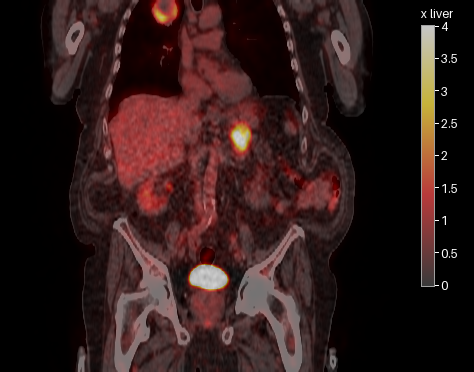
[18F]FDG PET/CT, coronal view; fused image.
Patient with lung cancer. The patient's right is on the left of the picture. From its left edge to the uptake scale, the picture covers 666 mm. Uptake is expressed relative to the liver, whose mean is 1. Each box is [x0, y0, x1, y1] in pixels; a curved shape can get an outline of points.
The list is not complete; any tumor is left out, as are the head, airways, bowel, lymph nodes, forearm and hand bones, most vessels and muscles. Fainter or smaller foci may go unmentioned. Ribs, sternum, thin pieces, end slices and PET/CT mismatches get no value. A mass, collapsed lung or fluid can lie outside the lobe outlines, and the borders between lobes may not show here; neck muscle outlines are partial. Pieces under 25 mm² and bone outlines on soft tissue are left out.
The plane lies in the middle of the trunk.
Outlined structures:
- Urinary bladder: [190, 269, 225, 290]; peak above 4 times the liver's mean, the top of the scale
- Left kidney: [245, 169, 270, 208]
- Right kidney: [137, 175, 166, 215]; mean uptake 1.3 times the liver's
- Liver: [108, 94, 186, 190] and [191, 116, 201, 130]; mean uptake on this slice 1.0 times the whole liver's mean
- Left lower lobe: [258, 69, 297, 99] and [281, 56, 287, 62]; mean uptake 0.1 times the liver's
- Right lower lobe: outline 128,81 177,81 179,90 178,93 168,93 167,96 161,96 160,93 128,93 127,96 123,96 122,99 118,100 115,112 111,118 108,118 109,109 112,105 114,84 127,84; mean uptake 0.3 times the liver's
- Right middle lobe: [115, 41, 178, 83]; mean uptake 0.3 times the liver's
- Left upper lobe: [219, 0, 290, 87]; mean uptake 0.2 times the liver's
- Right upper lobe: [124, 0, 183, 43]; mean uptake 0.2 times the liver's
- Pancreas: [254, 141, 270, 162]; mean uptake 0.3 times the liver's
- Spleen: [284, 119, 295, 133]
- Stomach: [221, 106, 258, 127]; mean uptake 0.6 times the liver's; within 1 cm of its outline or inside it: peak uptake 3.6 times the liver's mean
- Myocardium: outline 229,69 239,69 240,72 246,72 252,81 250,96 247,99 242,99 241,102 224,102 223,99 217,96 216,91 219,91 224,97 231,97 233,100 234,97 241,97 247,90 247,84 243,78 239,77 238,74 229,74
- Left atrium: [214, 75, 221, 87]
- Right atrium: [180, 66, 209, 99]; mean uptake 0.8 times the liver's
- Left ventricle: [217, 72, 246, 99]; mean uptake 0.6 times the liver's
- Aorta: [203, 147, 219, 215] and [199, 6, 221, 27] and [200, 59, 208, 71]; mean uptake 0.8 times the liver's
- Left iliac artery: [231, 238, 236, 249] and [240, 250, 243, 258]
- Left common iliac artery: [213, 213, 216, 218]
- Right common iliac artery: [188, 216, 211, 233]; mean uptake 0.8 times the liver's
- Right iliac artery: [172, 247, 176, 255]
- Left iliac vein: [234, 253, 241, 262]
- Right iliac vein: [179, 250, 184, 258]
- Inferior vena cava: [180, 91, 203, 215]; mean uptake 0.8 times the liver's
- Portal and splenic vein: [250, 134, 258, 140]
- Pulmonary artery: [192, 31, 221, 49]; mean uptake 0.7 times the liver's
- Left gluteus medius: [296, 244, 309, 287]; mean uptake 0.2 times the liver's
- Right gluteus medius: [106, 234, 121, 296]; mean uptake 0.3 times the liver's
- Left gluteus minimus: [278, 247, 297, 287]; mean uptake 0.2 times the liver's
- Right gluteus minimus: [120, 238, 138, 290]; mean uptake 0.3 times the liver's
- Left iliopsoas: outline 241,225 246,225 250,231 256,250 266,250 267,247 271,247 275,241 282,237 285,231 282,243 271,255 263,258 262,262 259,262 258,265 252,265 250,268 247,265 240,240; mean uptake 0.3 times the liver's
- Right iliopsoas: outline 172,222 176,222 178,225 178,240 164,265 163,262 159,262 158,258 150,255 140,246 133,237 132,231 137,231 139,237 143,238 144,241 153,241 154,244 159,244 160,247 164,243 167,228; mean uptake 0.4 times the liver's
- Left ilium and acetabulum: outline 293,225 301,228 303,237 295,237 294,240 291,240 289,246 284,250 280,262 274,266 272,272 273,287 270,290 269,287 263,287 262,283 256,283 255,287 250,287 245,294 245,299 248,305 251,306 252,315 248,315 247,312 236,312 238,291 244,275 253,266 259,266 260,263 264,263 265,259 268,259 278,249; mean uptake 0.3 times the liver's
- Left ischium: [222, 325, 232, 343]
- Right ilium, acetabulum and ischium: outline 117,219 125,219 132,237 137,241 141,249 148,253 149,256 153,256 154,259 158,259 158,262 162,263 163,266 166,266 177,321 180,327 185,328 189,334 188,343 179,343 172,319 168,315 161,315 159,312 159,306 164,299 159,288 143,287 144,272 142,266 134,255 132,247 124,237 124,234 114,227 114,222; mean uptake 0.4 times the liver's
- Left femur: [243, 278, 301, 371]; mean uptake 0.2 times the liver's
- Right femur: [114, 284, 166, 371]; mean uptake 0.3 times the liver's
- Left humerus: [331, 31, 349, 65]; mean uptake 0.3 times the liver's
- Right humerus: [66, 22, 83, 52]; mean uptake 0.2 times the liver's
- Right ribs: [124, 9, 130, 18] and [119, 28, 124, 37] and [115, 44, 119, 55] and [114, 63, 119, 71] and [106, 84, 111, 96] and [103, 119, 106, 133] and [104, 147, 107, 152]
- Left ribs: [278, 6, 283, 15] and [284, 22, 289, 33] and [288, 41, 292, 52] and [291, 59, 296, 71] and [296, 78, 302, 90] and [302, 106, 307, 124] and [302, 138, 306, 149]
A focus of increased uptake lies in the chest, right of the midline, next to the right upper lobe, at [153, 0, 178, 21]; peak uptake 3.3 times the liver's mean.
Further areas of uptake in the abdomen or pelvis: [231, 128, 250, 149]; peak above 4 times the liver's mean, the top of the scale.